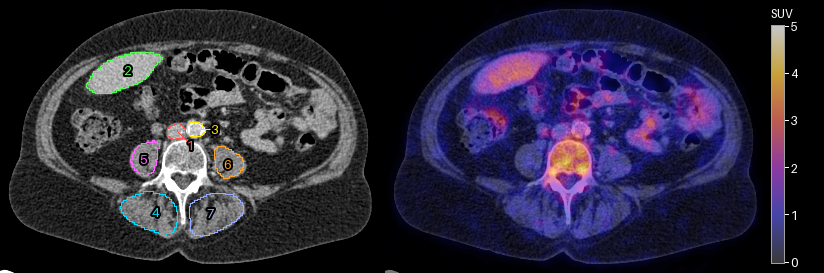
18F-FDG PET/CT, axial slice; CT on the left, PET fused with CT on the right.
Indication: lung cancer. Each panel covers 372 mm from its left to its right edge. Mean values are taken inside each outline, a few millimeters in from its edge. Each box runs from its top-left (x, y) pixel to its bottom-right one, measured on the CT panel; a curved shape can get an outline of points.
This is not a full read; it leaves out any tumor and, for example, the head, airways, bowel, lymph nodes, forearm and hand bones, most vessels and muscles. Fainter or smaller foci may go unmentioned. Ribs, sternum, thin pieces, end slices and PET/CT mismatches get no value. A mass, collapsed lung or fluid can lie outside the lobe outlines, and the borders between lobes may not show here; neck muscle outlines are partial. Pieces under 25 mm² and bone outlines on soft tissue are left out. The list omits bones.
Abdomen.
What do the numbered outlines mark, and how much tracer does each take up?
1: IVC, mean SUV 1.4
2: liver, mean SUV 2.4
3: aorta, mean SUV 2.1
4: right paraspinal muscles, mean SUV 0.8
5: right psoas muscle, mean SUV 0.8
6: left psoas muscle, mean SUV 1.0
7: left paraspinal muscles, mean SUV 0.8